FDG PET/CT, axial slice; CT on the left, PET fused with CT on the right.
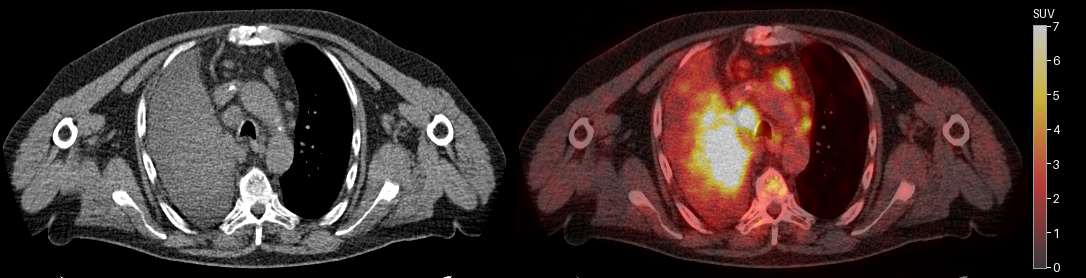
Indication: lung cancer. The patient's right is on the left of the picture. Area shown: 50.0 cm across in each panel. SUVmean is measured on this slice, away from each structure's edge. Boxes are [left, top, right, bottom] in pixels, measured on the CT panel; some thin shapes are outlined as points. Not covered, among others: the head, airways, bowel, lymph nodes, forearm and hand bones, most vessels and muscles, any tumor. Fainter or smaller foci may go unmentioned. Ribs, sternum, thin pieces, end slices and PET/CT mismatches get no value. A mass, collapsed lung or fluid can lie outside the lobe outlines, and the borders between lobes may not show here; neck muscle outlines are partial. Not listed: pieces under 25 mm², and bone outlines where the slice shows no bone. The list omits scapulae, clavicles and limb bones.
Chest.
The lower lobe of the left lung is at [280, 177, 334, 217], mean SUV 0.5. Upper lobe of the left lung, [283, 45, 351, 197], mean SUV 0.5. The aorta is at [240, 81, 280, 128] and [266, 131, 293, 173], mean SUV 2.1. Left paraspinal muscles, [264, 225, 296, 244], mean SUV 1.2. Right paraspinal muscles, [218, 226, 253, 247], mean SUV 1.6. The sternum is at [232, 26, 266, 44]. Vertebrae (parts of two levels) [239, 168, 274, 202] and outline 247,202 251,203 248,210 256,220 264,216 267,209 265,202 268,202 276,214 294,223 294,227 287,228 278,222 264,219 245,222 231,233 224,232 227,225 244,212 and [256, 226, 261, 241]: mean SUV 3.5. Right ribs at [164, 43, 193, 65] and [138, 100, 145, 137] and [143, 154, 156, 182] and [161, 203, 194, 233] and [221, 203, 240, 229]. Left ribs: [328, 54, 356, 105] and [352, 131, 359, 154] and [346, 166, 356, 188] and [273, 197, 297, 221] and [320, 202, 345, 224].
Increased uptake in the chest, right of the midline covers [170, 92, 244, 197] (peak above the display maximum of SUV 7). Focal uptake in the chest, near the midline, next to the aorta, at [257, 69, 275, 89]: SUV up to 6.7 here. Focal uptake in the chest, left of the midline, next to the upper lobe of the left lung and the aorta, at [285, 115, 294, 131]: SUV up to 5.9 here. There is a focus of increased uptake in the chest, near the midline (SUV up to 4.0 here), at [255, 134, 262, 141].